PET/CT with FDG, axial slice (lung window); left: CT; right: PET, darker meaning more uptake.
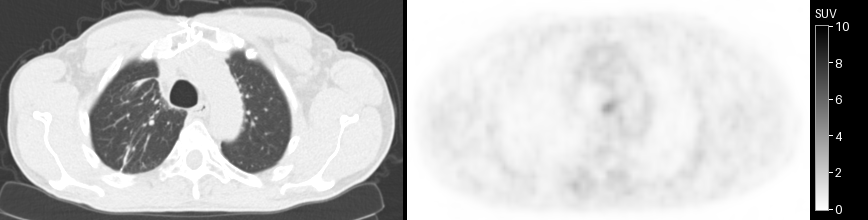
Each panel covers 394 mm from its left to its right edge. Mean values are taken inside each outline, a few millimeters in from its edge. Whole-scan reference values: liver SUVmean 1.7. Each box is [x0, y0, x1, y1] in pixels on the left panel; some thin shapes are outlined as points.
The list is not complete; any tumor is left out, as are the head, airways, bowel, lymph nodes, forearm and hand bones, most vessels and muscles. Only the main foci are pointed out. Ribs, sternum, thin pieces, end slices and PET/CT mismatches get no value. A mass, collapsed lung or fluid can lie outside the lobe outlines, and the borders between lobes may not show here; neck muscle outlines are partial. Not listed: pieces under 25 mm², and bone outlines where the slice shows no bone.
Chest.
The left lower lobe is at outline 222,148 245,158 277,163 251,174 234,166 225,157. Left upper lobe, [221, 50, 290, 161], SUVmean about 0.4, well below the liver. Right upper lobe, [90, 59, 186, 174], SUVmean about 0.4, well below the liver. The aorta is at [197, 61, 241, 137], SUVmean about 1.0, below the liver. Left deep back muscles [201, 178, 230, 197]: SUVmean about 1.4. The right deep back muscles are at [154, 178, 189, 198], SUVmean about 1.6. Left scapula at outline 343,115 357,115 358,118 344,128 338,150 322,172 322,179 332,182 332,185 323,190 311,185 299,185 281,191 285,184 306,181 323,167 337,146 340,118. The right scapula is at outline 36,111 51,116 47,140 64,170 81,183 98,186 102,194 73,184 61,189 51,185 51,181 61,178 61,170 45,144 45,125 33,116. Sternum at [167, 22, 221, 54]. Vertebrae (parts of two levels) [181, 122, 213, 149] and outline 182,142 204,148 210,160 223,168 229,180 222,181 209,172 196,180 180,174 161,180 162,170 181,158 and [193, 184, 198, 198]: SUVmean about 1.2. The right ribs are at [142, 47, 150, 57] and [99, 61, 120, 90] and [80, 113, 89, 134] and [169, 144, 179, 158] and [84, 147, 98, 166] and [106, 175, 132, 186]. The left ribs are at [235, 37, 243, 46] and [247, 50, 255, 57] and [276, 70, 294, 107] and [288, 138, 297, 151] and outline 214,147 233,167 258,179 260,184 249,184 231,177 212,157 211,151 and [273, 167, 290, 179].
Focal uptake in the chest, near the midline, next to the aorta, at [196, 101, 207, 112]: peak SUV 3.7 in this picture.